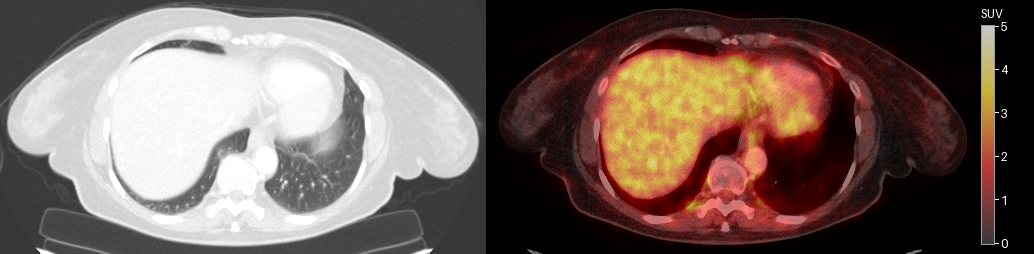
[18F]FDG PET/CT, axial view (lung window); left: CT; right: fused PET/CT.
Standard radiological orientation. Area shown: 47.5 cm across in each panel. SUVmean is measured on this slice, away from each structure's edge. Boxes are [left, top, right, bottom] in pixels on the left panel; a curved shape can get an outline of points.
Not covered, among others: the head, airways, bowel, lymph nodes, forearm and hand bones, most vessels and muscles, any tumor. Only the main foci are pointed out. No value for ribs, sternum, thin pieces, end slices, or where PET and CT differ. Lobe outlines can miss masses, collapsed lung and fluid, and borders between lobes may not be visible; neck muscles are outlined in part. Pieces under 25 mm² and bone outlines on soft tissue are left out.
Lower chest and upper abdomen.
The liver is at [111, 50, 255, 197], SUVmean about 3.1. Left lower lobe, [265, 109, 364, 212], SUVmean about 0.6, well below the liver. Right lower lobe, outline 245,127 249,129 249,135 244,151 230,152 219,161 209,191 186,211 165,214 146,208 125,191 114,172 113,164 119,177 142,198 164,200 175,197 196,182 217,141, SUVmean about 0.9, well below the liver. Right middle lobe at [145, 40, 224, 54]. Left upper lobe at [342, 70, 364, 108]. Myocardium, [280, 76, 335, 135], SUVmean about 2.7, similar to the liver. Right ventricle [260, 60, 324, 103]: SUVmean about 2.3, below the liver. The aorta is at [254, 147, 276, 174], SUVmean about 2.2, below the liver. Inferior vena cava: [217, 118, 239, 134]. Left deep back muscles [240, 213, 284, 229]: SUVmean about 1.3. The right deep back muscles are at [190, 212, 230, 228], SUVmean about 1.3. Sternum at [233, 38, 246, 43]. Vertebrae (parts of two levels) [217, 161, 256, 194] and [207, 200, 264, 219] and [231, 221, 238, 231]: SUVmean about 1.4. Right ribs at [130, 44, 147, 59] and [108, 78, 116, 95] and [103, 118, 109, 140] and [110, 170, 124, 197] and [154, 215, 181, 223]. The left ribs are at [331, 53, 350, 66] and [360, 81, 369, 97] and [365, 116, 370, 134] and [350, 163, 364, 192] and [287, 215, 313, 223].